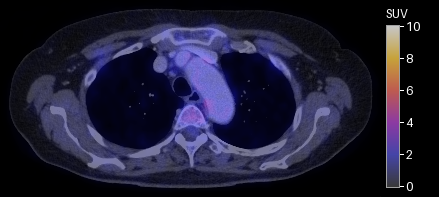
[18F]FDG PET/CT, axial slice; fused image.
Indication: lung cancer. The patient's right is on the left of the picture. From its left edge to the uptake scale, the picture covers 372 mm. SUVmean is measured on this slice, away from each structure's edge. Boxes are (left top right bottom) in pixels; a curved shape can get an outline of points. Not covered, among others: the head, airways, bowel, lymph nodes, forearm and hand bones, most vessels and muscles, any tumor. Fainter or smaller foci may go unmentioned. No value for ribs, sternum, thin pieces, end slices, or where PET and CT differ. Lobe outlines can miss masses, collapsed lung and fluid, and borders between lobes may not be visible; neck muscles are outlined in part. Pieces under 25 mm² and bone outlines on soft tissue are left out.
Chest.
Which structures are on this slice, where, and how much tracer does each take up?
[{"structure": "upper lobe of the left lung", "location": "(214 53 293 148)", "uptake": "mean SUV 0.5"}, {"structure": "upper lobe of the right lung", "location": "(87 49 183 148)", "uptake": "mean SUV 0.5"}, {"structure": "aorta", "location": "(185 60 233 122)", "uptake": "mean SUV 2.0"}, {"structure": "left paraspinal muscles", "location": "(196 147 226 166)", "uptake": "mean SUV 0.8"}, {"structure": "right paraspinal muscles", "location": "(159 147 186 165)", "uptake": "mean SUV 0.7"}, {"structure": "left scapula", "location": "outline 323,107 328,108 329,112 318,118 312,136 299,149 300,151 287,157 285,167 261,167 263,163 279,160 298,148 312,131 317,110"}, {"structure": "right scapula", "location": "outline 51,106 64,110 66,125 83,149 101,158 117,157 122,165 103,163 95,167 90,166 91,156 80,149 68,134 63,118 53,113 50,110"}, {"structure": "sternum", "location": "(162 28 222 45)"}, {"structure": "vertebrae (parts of two levels)", "location": "(176 106 206 128) and (176 133 184 139) and (197 133 206 137) and (176 138 206 165) and (210 143 220 153)", "uptake": "mean SUV 2.6"}, {"structure": "right ribs", "location": "(113 43 141 57) and (85 70 95 85) and (88 126 104 145) and (131 127 175 157)"}, {"structure": "left ribs", "location": "(239 41 255 52) and (270 57 289 77) and (294 107 300 128) and outline 207,127 223,142 239,149 246,149 248,152 255,152 284,140 284,143 275,151 256,156 222,151 208,135"}]